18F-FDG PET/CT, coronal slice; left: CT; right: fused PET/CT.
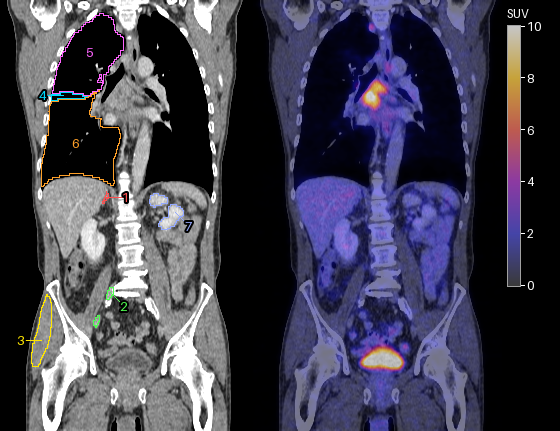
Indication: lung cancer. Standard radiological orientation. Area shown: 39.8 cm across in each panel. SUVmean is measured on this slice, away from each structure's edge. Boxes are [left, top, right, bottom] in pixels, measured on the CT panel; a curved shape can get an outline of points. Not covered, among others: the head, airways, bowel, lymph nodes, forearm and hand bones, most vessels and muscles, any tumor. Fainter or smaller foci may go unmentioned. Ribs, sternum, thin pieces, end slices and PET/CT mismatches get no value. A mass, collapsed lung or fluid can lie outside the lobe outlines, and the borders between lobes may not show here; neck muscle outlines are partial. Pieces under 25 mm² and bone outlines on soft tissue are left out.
The plane lies in the middle of the trunk.
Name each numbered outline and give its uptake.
1: right adrenal gland
2: right iliac vein
3: right gluteus medius, SUVmean about 0.8
4: right middle lobe
5: right upper lobe, SUVmean about 0.4
6: right lower lobe, SUVmean about 0.4
7: left kidney
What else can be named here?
Urinary bladder: [106, 349, 150, 370]; peak over SUV 10, where the scale ends
Right kidney: [81, 217, 104, 259]; SUVmean about 2.3
Liver: [43, 176, 106, 258]; SUVmean about 2.2
Left lower lobe: [144, 94, 212, 194]; SUVmean about 0.3
Left upper lobe: [138, 13, 203, 100]; SUVmean about 0.4
Spleen: [161, 182, 206, 207]; SUVmean about 1.6
Aorta: [132, 122, 150, 190] and [138, 58, 152, 78]; SUVmean about 1.5
Left iliac artery: [145, 298, 158, 318]
Left iliac vein: [135, 294, 143, 303] and [157, 324, 162, 336]
Pulmonary artery: [146, 77, 166, 100]; SUVmean about 1.9
Left gluteus medius: [204, 298, 222, 363]; SUVmean about 0.8
Left gluteus minimus: [194, 315, 210, 364]; SUVmean about 0.8
Right gluteus minimus: [44, 307, 62, 363]; SUVmean about 0.8
Left iliopsoas: outline 145,230 155,245 156,252 164,268 170,310 189,309 198,300 198,304 191,316 174,334 169,336 162,327 161,317 151,291 145,252; SUVmean about 0.8
Right iliopsoas: outline 106,264 111,270 109,272 108,286 92,317 89,333 82,333 65,312 62,302 74,313 83,311 90,299 93,285; SUVmean about 0.9
Left ilium and acetabulum: outline 203,283 210,287 212,293 194,326 192,346 196,351 194,355 179,355 174,359 169,359 166,362 166,372 162,374 165,349 170,339 178,333 197,310 201,301; SUVmean about 1.1
Left inferior pubic (ischiopubic) ramus: [137, 388, 145, 402]
Right ilium and acetabulum: outline 55,279 58,281 59,303 66,316 89,341 94,374 90,372 90,364 77,353 62,353 60,349 65,340 62,320 46,289 49,283; SUVmean about 1.1
Right inferior pubic (ischiopubic) ramus: [110, 388, 117, 402]
Left clavicle: [167, 0, 175, 3]
Right clavicle: [78, 2, 87, 8]
Left femur: [170, 352, 213, 430]; SUVmean about 0.7
Right femur: [41, 350, 86, 430]; SUVmean about 0.6
Left humerus: [193, 0, 217, 12]; SUVmean about 0.3
Right humerus: [30, 0, 59, 21]; SUVmean about 0.4
Left scapula: [193, 7, 210, 33] and [179, 0, 185, 5] and [219, 75, 221, 83]; SUVmean about 1.0
Right scapula: [41, 21, 55, 29] and [64, 0, 70, 12]
Vertebrae (parts of 10 levels): [117, 0, 138, 10] and [120, 11, 133, 23] and [126, 26, 131, 27] and [121, 174, 125, 177] and [120, 180, 129, 198] and [118, 201, 136, 218] and [116, 223, 139, 243] and [120, 245, 142, 265] and [125, 270, 145, 276] and [115, 279, 145, 288] and [115, 292, 136, 295]; SUVmean about 1.7
Right ribs: [107, 0, 115, 5] and [87, 9, 96, 20] and [67, 30, 73, 36] and [57, 47, 62, 55] and [50, 62, 56, 72] and [48, 79, 52, 87] and [45, 96, 49, 106] and [44, 114, 47, 125] and [41, 135, 45, 145] and [37, 157, 40, 170] and [38, 187, 41, 198] and [46, 221, 48, 226]
Left ribs: [140, 0, 146, 3] and [156, 6, 167, 16] and [180, 28, 186, 36] and [192, 49, 197, 57] and [200, 67, 203, 78] and [204, 84, 208, 95] and [207, 103, 212, 113] and [208, 122, 212, 132] and [210, 141, 214, 153] and [212, 163, 216, 175] and [211, 191, 214, 201] and [206, 221, 208, 228]
Focal uptake in the chest, near the midline, at [107, 79, 135, 106]: peak over SUV 10, where the scale ends. There is a focus of increased uptake in the chest, right of the midline, next to the right upper lobe and the spine (peak SUV 4.2 in this picture), at [115, 24, 120, 29]. There is a focus of increased uptake in the chest, near the midline, next to the aorta (peak SUV 3.9 in this picture), at [132, 62, 134, 72].